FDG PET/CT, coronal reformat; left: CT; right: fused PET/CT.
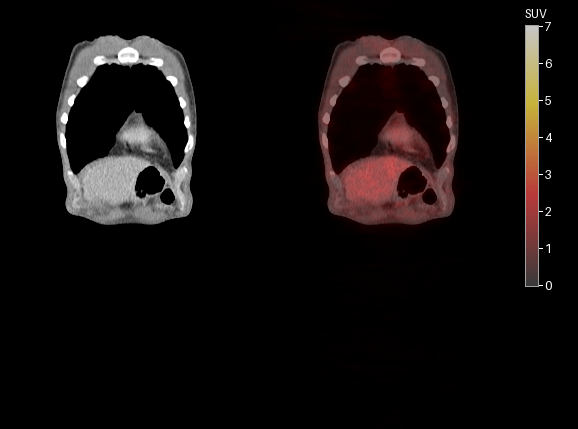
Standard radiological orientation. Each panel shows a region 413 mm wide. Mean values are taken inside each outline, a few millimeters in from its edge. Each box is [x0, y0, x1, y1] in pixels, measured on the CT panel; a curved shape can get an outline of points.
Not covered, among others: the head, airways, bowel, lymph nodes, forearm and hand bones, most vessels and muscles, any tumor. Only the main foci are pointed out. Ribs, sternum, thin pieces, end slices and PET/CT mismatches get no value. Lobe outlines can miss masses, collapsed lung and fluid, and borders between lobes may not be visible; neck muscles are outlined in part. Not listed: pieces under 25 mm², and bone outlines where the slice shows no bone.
The plane lies in the front part of the trunk.
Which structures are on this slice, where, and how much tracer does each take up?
| Structure | Location | Uptake |
|---|---|---|
| liver | [82, 155, 150, 205] | mean SUV 1.7 |
| lower lobe of the right lung | [71, 163, 80, 171] | - |
| middle lobe of the right lung | [65, 103, 128, 166] | mean SUV 0.2 |
| upper lobe of the left lung | [131, 64, 187, 166] | mean SUV 0.2 |
| upper lobe of the right lung | [74, 64, 133, 111] | mean SUV 0.3 |
| stomach with its contents | [129, 165, 166, 201] | mean SUV 0.4 |
| right ventricle | [121, 120, 157, 153] | mean SUV 1.4 |
| sternum | [118, 47, 137, 61] | - |
| right ribs | [93, 56, 101, 63] and [77, 77, 86, 85] and [68, 96, 73, 106] and [60, 114, 66, 123] and [60, 133, 64, 145] | - |
| left ribs | [151, 58, 162, 65] and [168, 77, 176, 85] and [179, 97, 184, 106] and [184, 118, 189, 126] and [185, 137, 192, 151] | - |